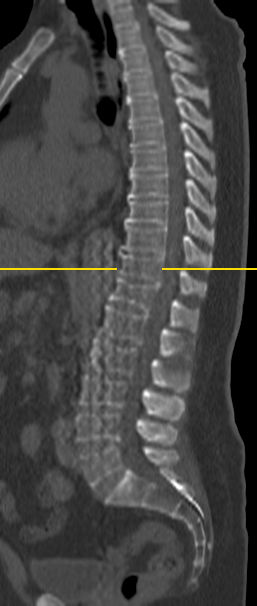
The yellow line on this side view shows where the following axial slice lies.
The slice is at T11.
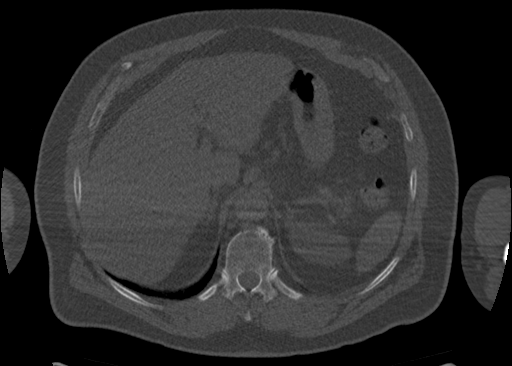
Axial CT, bone window.
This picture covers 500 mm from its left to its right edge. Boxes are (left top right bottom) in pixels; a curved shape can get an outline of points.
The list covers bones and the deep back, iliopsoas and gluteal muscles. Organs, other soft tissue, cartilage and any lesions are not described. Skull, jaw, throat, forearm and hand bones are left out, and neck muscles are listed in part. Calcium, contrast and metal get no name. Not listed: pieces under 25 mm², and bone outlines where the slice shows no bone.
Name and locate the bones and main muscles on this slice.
The part of T10 is at (244 311 250 321). T11: (224 229 276 301). The left rib 8 is at (401 115 411 141). The left rib 9 is at (411 169 416 201). The left rib 10 is at (358 257 397 294). Left rib 11 at (271 270 302 298). The right rib 8 is at (89 103 103 127). Right rib 9: (74 171 80 207). The right rib 10 is at (109 278 162 308). Right rib 11: (198 274 224 300). The left paraspinal muscles are at (255 299 322 331). The right paraspinal muscles are at (175 299 243 331).